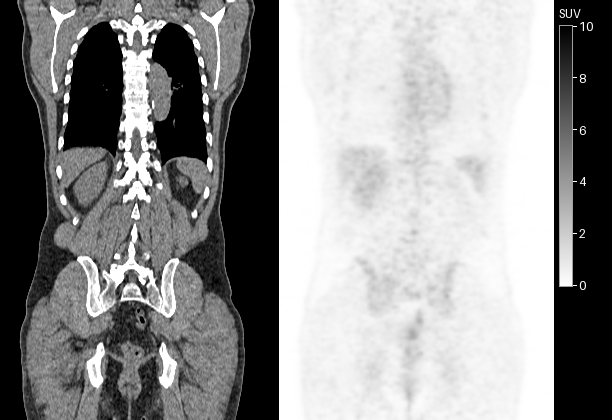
18F-FDG PET/CT, coronal slice; left: CT; right: PET, darker meaning more uptake.
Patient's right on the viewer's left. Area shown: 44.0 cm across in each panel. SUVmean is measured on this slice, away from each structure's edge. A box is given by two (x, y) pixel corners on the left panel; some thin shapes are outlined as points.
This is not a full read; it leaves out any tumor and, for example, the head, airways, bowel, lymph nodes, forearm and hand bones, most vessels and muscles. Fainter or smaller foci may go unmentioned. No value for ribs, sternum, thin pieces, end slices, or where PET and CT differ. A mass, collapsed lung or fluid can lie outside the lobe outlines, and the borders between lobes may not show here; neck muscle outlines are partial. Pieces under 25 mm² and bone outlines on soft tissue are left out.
The plane lies in the back part of the trunk.
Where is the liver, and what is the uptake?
At (62, 148)-(104, 185); mean SUV 1.7.
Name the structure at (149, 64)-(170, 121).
Aorta, mean SUV 1.6.
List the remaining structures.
Lower lobe of the left lung: (154, 64)-(205, 162); mean SUV 0.6
Left iliac bone: (160, 259)-(177, 316); mean SUV 1.7
Right scapula: outline (51, 6) (60, 13) (73, 11) (73, 14) (60, 22) (56, 32) (52, 60) (52, 72) (56, 84) (55, 91) (52, 87) (51, 56) (56, 24) (51, 14); mean SUV 0.7
Sacrum: (119, 276)-(161, 312) and (99, 270)-(123, 310) and (138, 274)-(144, 284); mean SUV 1.6
Upper lobe of the left lung: (152, 24)-(198, 76); mean SUV 0.5
Upper lobe of the right lung: (71, 22)-(120, 81); mean SUV 0.6
Right paraspinal muscles: (95, 199)-(130, 267) and (115, 0)-(133, 21); mean SUV 0.8
Left ribs: (155, 21)-(167, 27) and (184, 24)-(193, 35) and (150, 36)-(154, 42) and (193, 39)-(198, 48) and (148, 49)-(151, 57) and (198, 58)-(202, 66) and (201, 75)-(205, 85) and (202, 94)-(207, 104) and (203, 112)-(207, 123) and (148, 122)-(152, 132) and (206, 133)-(211, 143) and (149, 141)-(154, 149) and (207, 157)-(211, 170) and (153, 161)-(160, 170) and (203, 186)-(208, 196) and (191, 210)-(195, 215)
Right gluteus medius: (50, 261)-(86, 320); mean SUV 0.6
Right iliac bone: (77, 255)-(102, 316); mean SUV 1.7
Left gluteus medius: (175, 262)-(200, 321); mean SUV 0.6
Right gluteus maximus: (29, 298)-(75, 419); mean SUV 0.5
Right kidney: (74, 161)-(106, 203); mean SUV 2.2
Left paraspinal muscles: (137, 187)-(175, 267) and (141, 0)-(158, 20); mean SUV 0.7
Left pelvic bone: (159, 343)-(175, 387); mean SUV 1.2
Lower lobe of the right lung: (64, 66)-(122, 155); mean SUV 0.6
Left gluteus maximus: (182, 294)-(233, 419); mean SUV 0.5
Left scapula: outline (223, 7) (223, 14) (217, 24) (219, 72) (215, 89) (217, 63) (215, 28) (210, 21) (205, 20) (201, 15) (204, 13) (210, 17) and (226, 0)-(234, 1); mean SUV 0.8
Spleen: (177, 157)-(205, 192); mean SUV 1.9
Vertebrae (parts of 17 levels): (135, 4)-(140, 12) and (132, 15)-(142, 23) and (118, 19)-(155, 35) and (126, 36)-(132, 44) and (142, 36)-(148, 44) and (125, 51)-(146, 65) and (123, 66)-(145, 80) and (124, 81)-(147, 93) and (124, 94)-(148, 108) and (124, 109)-(148, 123) and (124, 124)-(134, 136) and (137, 124)-(146, 134) and (124, 139)-(130, 149) and (141, 139)-(147, 149) and (123, 152)-(151, 181) and (113, 171)-(128, 186) and (145, 172)-(151, 185) and (127, 182)-(144, 198) and (123, 195)-(126, 201) and (147, 195)-(148, 201) and (132, 204)-(139, 218) and (131, 225)-(136, 241) and (128, 242)-(134, 256) and (115, 255)-(117, 258) and outline (131, 257) (144, 270) (148, 268) (146, 275) (144, 276) (138, 273) (134, 267) (127, 267) (123, 271) (114, 271) (113, 264) (122, 266); mean SUV 1.8
Right ribs: (109, 21)-(117, 27) and (77, 28)-(87, 38) and (118, 36)-(122, 42) and (71, 43)-(76, 53) and (121, 47)-(126, 57) and (67, 60)-(72, 68) and (65, 75)-(70, 83) and (64, 94)-(68, 102) and (63, 112)-(67, 125) and (120, 122)-(123, 130) and (59, 137)-(62, 147) and (118, 141)-(123, 149) and (116, 161)-(120, 170) and (57, 165)-(61, 177) and (60, 195)-(65, 203) and (74, 217)-(77, 224)
Right pelvic bone: (87, 343)-(104, 385); mean SUV 1.4